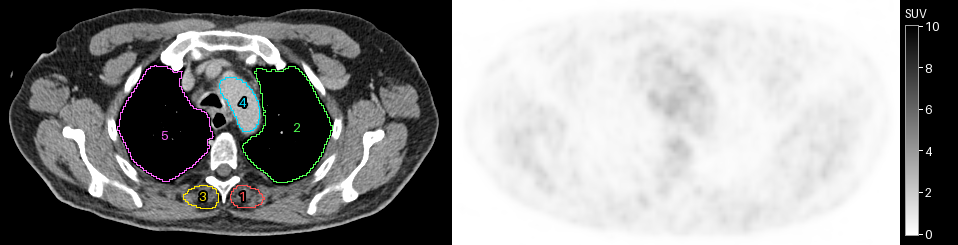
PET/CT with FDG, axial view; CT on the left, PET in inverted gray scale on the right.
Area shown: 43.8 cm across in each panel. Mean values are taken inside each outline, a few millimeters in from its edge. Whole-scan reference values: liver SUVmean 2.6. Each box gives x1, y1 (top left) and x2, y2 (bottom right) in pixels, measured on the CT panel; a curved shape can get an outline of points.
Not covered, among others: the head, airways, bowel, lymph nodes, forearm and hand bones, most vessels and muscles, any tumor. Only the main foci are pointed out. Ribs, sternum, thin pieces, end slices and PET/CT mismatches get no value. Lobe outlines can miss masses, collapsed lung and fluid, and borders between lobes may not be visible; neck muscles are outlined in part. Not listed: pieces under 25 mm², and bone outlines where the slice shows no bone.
Thoracic level.
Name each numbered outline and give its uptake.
1: left paraspinal muscles, mean SUV 0.7
2: upper lobe of the left lung, mean SUV 0.3, well below the liver
3: right paraspinal muscles, mean SUV 0.9
4: aorta, mean SUV 1.6, below the liver
5: upper lobe of the right lung, mean SUV 0.3, well below the liver
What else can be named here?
Left clavicle: x1=246 y1=54 x2=256 y2=63
Right clavicle: x1=191 y1=49 x2=200 y2=57
Left scapula: outline 376,130 381,130 383,136 370,146 365,163 352,181 356,196 346,201 339,190 331,194 332,190 316,203 314,212 309,212 315,195 345,179 361,162 363,136; mean SUV 0.9
Right scapula: outline 68,126 83,132 85,154 91,164 108,179 132,189 141,206 135,204 129,193 110,183 104,185 100,195 90,192 92,179 79,147 63,134; mean SUV 1.2
Sternum: x1=196 y1=31 x2=253 y2=50
Vertebra: x1=211 y1=134 x2=236 y2=170 and x1=206 y1=177 x2=239 y2=199; mean SUV 1.7
Right ribs: x1=160 y1=34 x2=182 y2=70 and x1=125 y1=69 x2=139 y2=91 and x1=110 y1=120 x2=116 y2=141 and x1=117 y1=156 x2=138 y2=181
Left ribs: x1=263 y1=39 x2=284 y2=68 and x1=303 y1=66 x2=324 y2=95 and x1=333 y1=120 x2=339 y2=139 and x1=314 y1=157 x2=333 y2=181